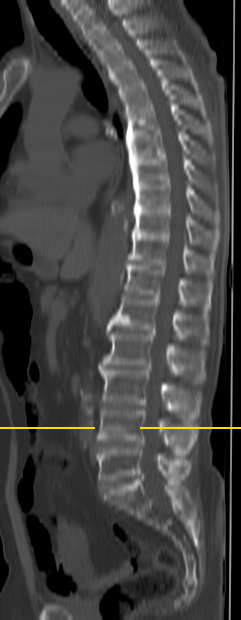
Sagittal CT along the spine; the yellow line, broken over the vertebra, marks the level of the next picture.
Level: L4.
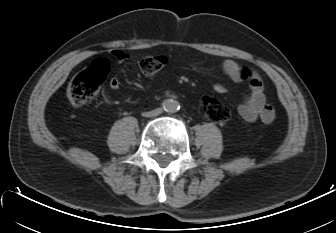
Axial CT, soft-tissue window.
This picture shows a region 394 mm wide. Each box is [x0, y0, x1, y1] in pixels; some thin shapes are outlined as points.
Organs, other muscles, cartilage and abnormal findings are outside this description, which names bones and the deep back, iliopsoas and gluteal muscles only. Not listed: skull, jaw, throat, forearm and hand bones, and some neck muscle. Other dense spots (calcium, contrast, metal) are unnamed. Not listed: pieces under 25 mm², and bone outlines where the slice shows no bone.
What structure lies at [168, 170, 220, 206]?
Left deep back muscles.
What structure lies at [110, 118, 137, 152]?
Right psoas.
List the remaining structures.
Part of L3: [171, 173, 174, 178]
L4 vertebra: [126, 117, 195, 201]
Left psoas: [195, 124, 220, 158]
Right deep back muscles: [104, 168, 157, 202]